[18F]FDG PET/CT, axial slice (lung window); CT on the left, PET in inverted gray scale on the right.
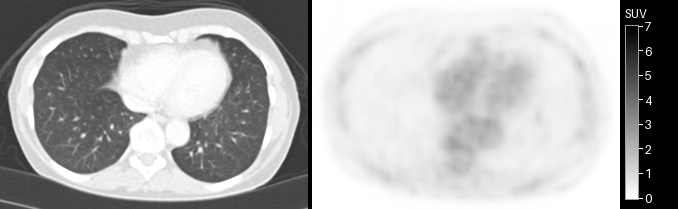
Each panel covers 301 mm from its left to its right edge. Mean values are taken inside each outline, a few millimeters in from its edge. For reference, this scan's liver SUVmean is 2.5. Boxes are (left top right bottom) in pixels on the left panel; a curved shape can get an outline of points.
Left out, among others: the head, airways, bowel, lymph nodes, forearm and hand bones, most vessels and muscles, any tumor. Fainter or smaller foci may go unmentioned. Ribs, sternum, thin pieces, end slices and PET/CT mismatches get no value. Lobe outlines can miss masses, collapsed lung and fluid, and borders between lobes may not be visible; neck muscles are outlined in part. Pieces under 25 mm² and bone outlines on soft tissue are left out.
The slice passes through the chest.
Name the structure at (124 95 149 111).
IVC.
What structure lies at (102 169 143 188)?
Right paraspinal muscles, mean SUV 0.9.
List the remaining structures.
Lower lobe of the left lung: (171 69 269 182); mean SUV 0.5, well below the liver
Upper lobe of the left lung: outline 205,34 241,41 263,63 264,70 250,68 231,77 230,65 220,53 219,46 207,37 197,37; mean SUV 0.4, well below the liver
Heart muscle: outline 202,49 212,49 226,58 229,66 226,90 215,105 203,113 192,116 174,113 165,102 165,86 176,69; mean SUV 1.4, below the liver
Middle lobe of the right lung: (43 32 126 74); mean SUV 0.4, well below the liver
Right atrium: (120 65 158 108); mean SUV 1.9, below the liver
Left ribs: (225 29 241 39) and (262 58 272 73) and (268 86 275 104) and (264 128 270 148) and (205 177 239 190)
Left paraspinal muscles: (151 171 193 191); mean SUV 0.9
Right ribs: (42 41 58 56) and (28 68 36 85) and (28 108 33 128) and (53 163 89 181)
Aorta: (165 120 189 145); mean SUV 1.9, below the liver
Vertebrae (parts of two levels): (131 132 163 151) and (156 158 163 162) and (130 160 164 179)
Lower lobe of the right lung: (33 61 146 173); mean SUV 0.5, well below the liver
Left ventricle: (171 55 223 107); mean SUV 1.7, below the liver
Right ventricle: (137 48 199 93); mean SUV 1.7, below the liver
Sternum: (153 36 169 42)